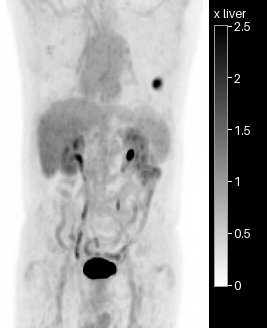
FDG PET maximum intensity projection (MIP), anterior view, shoulders to thighs, in inverted gray scale.
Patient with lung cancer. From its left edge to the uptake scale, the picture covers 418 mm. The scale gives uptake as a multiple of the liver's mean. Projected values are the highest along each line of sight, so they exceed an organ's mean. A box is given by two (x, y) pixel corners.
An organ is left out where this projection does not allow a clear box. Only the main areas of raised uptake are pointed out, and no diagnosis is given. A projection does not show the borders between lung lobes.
The liver is at (35, 97)-(124, 180), projected value about 1.1 x the liver's mean. Spleen, (125, 107)-(169, 165), projected value about 0.8 x the liver's mean. Left kidney (119, 127)-(150, 178): peak above 2.5 times the liver's mean, the top of the scale. Right kidney, (55, 132)-(86, 180), peak above 2.5 times the liver's mean, the top of the scale. Urinary bladder (82, 257)-(117, 280): peak above 2.5 times the liver's mean, the top of the scale.
There is a focus of increased uptake in the left lung field, in or next to the left lower lobe (peak above 2.5 times the liver's mean, the top of the scale), at (152, 77)-(162, 90).